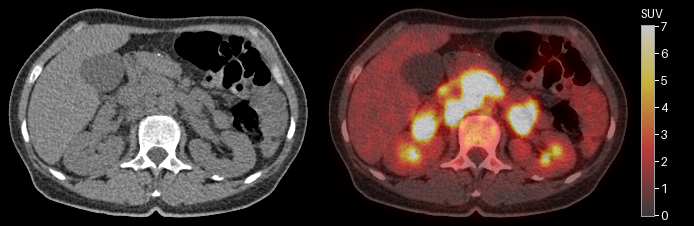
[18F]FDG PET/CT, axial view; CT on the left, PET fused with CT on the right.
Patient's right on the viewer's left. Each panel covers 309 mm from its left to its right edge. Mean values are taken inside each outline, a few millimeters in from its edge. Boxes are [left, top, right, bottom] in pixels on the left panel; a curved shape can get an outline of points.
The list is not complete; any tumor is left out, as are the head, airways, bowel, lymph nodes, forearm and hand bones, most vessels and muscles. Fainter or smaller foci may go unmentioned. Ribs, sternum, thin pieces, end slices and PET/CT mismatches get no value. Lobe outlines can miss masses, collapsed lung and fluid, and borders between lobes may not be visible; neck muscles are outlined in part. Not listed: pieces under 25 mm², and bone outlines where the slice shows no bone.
Abdominal level.
On this slice:
Gallbladder: [80, 53, 122, 90]; SUVmean 0.6
Left kidney: [189, 131, 256, 175]; SUVmean 2.4
Right kidney: [63, 133, 123, 173]; SUVmean 2.6
Liver: [27, 28, 128, 162]
Pancreas: [141, 53, 169, 71]
Spleen: [266, 145, 276, 155]
Aorta: [158, 94, 174, 110]
Inferior vena cava: [120, 87, 148, 118]; overlapped by the focus
Left deep back muscles: [163, 171, 223, 203]; SUVmean 0.7
Right deep back muscles: [81, 171, 151, 203]; SUVmean 0.7
Vertebra: [121, 116, 189, 172]; SUVmean 3.2
Right ribs: [30, 67, 40, 79] and [21, 120, 28, 139] and [50, 170, 63, 178]
Left ribs: [287, 117, 294, 136] and [246, 173, 260, 181] and [213, 176, 222, 179]
On PET there is increased uptake at [221, 145, 241, 163], in or next to the left kidney (peak above SUV 7, the top of the scale). Increased uptake in or close to the right kidney lies at [81, 146, 100, 162] and [92, 112, 117, 142]; brightest of these: peak above SUV 7, the top of the scale.
There is a focus of increased uptake at the edge of the inferior vena cava (peak SUV 6.8 in this picture), at [118, 85, 128, 94].
There is increased uptake at [124, 70, 183, 127] and [187, 100, 217, 135] (brightest of these: peak above SUV 7, the top of the scale).